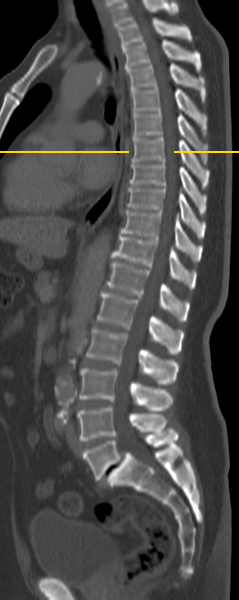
The yellow line on this side view shows where the following axial slice lies.
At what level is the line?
The line crosses the T7 vertebral body.
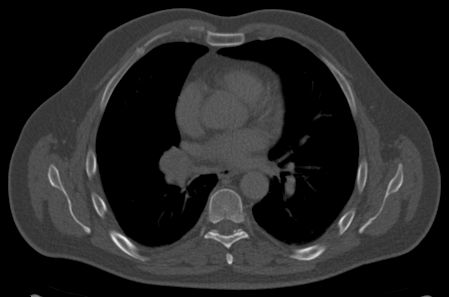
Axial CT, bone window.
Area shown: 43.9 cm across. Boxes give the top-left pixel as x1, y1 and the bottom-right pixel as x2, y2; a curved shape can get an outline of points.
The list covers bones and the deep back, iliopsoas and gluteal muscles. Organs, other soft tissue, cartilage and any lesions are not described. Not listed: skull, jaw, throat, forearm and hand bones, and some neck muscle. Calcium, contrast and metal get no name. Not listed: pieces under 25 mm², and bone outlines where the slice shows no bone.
[{"structure": "part of T6", "location": "x1=226 y1=252 x2=231 y2=264"}, {"structure": "T7 vertebra", "location": "x1=209 y1=189 x2=242 y2=224 and x1=205 y1=231 x2=248 y2=247"}, {"structure": "left 4th rib", "location": "outline 324,58 346,80 355,104 355,114 351,111 341,84 337,82"}, {"structure": "left 5th rib", "location": "x1=357 y1=161 x2=366 y2=193"}, {"structure": "left 6th rib", "location": "x1=337 y1=211 x2=353 y2=234"}, {"structure": "left 7th rib", "location": "x1=290 y1=246 x2=324 y2=259"}, {"structure": "right 4th rib", "location": "outline 140,47 142,47 142,53 127,67 110,92 106,105 102,111 100,110 103,92 111,78 136,54 136,50"}, {"structure": "right 5th rib", "location": "x1=87 y1=151 x2=95 y2=179"}, {"structure": "right 6th rib", "location": "x1=93 y1=194 x2=106 y2=217"}, {"structure": "right 7th rib", "location": "outline 111,232 122,235 135,246 139,255 149,259 142,260 123,251 114,242"}, {"structure": "sternum", "location": "x1=206 y1=31 x2=244 y2=45"}, {"structure": "left scapula", "location": "outline 400,165 403,175 401,185 387,196 377,216 360,231 361,227 379,210 388,184"}, {"structure": "right scapula", "location": "outline 50,165 58,171 73,214 89,229 89,232 71,215 63,192 50,183 48,179"}, {"structure": "left deep back muscles", "location": "x1=234 y1=241 x2=269 y2=265"}, {"structure": "right deep back muscles", "location": "x1=184 y1=241 x2=223 y2=265"}]